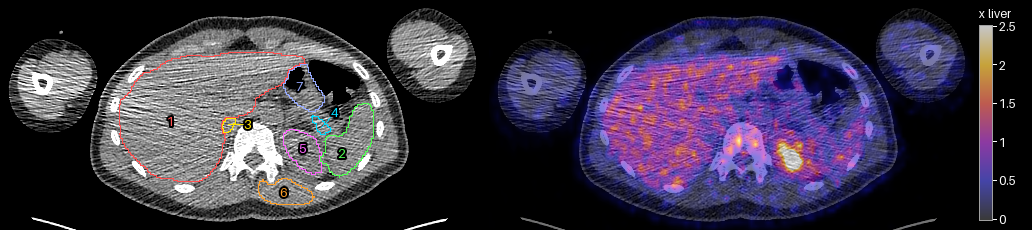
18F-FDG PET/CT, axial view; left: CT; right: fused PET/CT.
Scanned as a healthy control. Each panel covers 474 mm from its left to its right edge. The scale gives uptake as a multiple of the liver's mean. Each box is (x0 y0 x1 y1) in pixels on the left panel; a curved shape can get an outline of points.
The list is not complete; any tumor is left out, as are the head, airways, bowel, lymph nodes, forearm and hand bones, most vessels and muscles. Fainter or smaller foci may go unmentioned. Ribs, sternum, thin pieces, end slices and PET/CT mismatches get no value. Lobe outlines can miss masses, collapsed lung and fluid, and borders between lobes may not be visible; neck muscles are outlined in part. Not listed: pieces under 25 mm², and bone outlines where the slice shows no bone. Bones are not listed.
Abdomen.
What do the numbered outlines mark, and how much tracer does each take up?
1: liver, here 1.0 times the whole liver's mean
2: spleen, mean uptake 0.7 times the liver's
3: inferior vena cava
4: pancreas
5: left kidney, mean uptake 2.1 times the liver's
6: left deep back muscles, mean uptake 0.2 times the liver's
7: stomach, mean uptake 0.5 times the liver's
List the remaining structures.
Left adrenal gland: (288 118 293 125)
Aorta: (260 106 282 125); mean uptake 0.7 times the liver's
Right deep back muscles: (195 174 249 203); mean uptake 0.3 times the liver's
Increased uptake in or close to the left kidney lies at (290 144 313 170); peak above 2.5 times the liver's mean, the top of the scale.